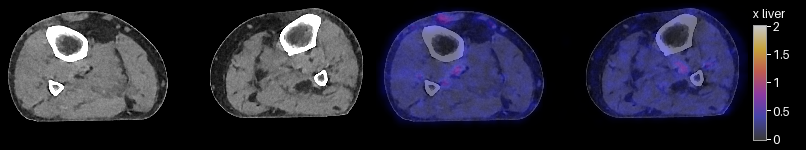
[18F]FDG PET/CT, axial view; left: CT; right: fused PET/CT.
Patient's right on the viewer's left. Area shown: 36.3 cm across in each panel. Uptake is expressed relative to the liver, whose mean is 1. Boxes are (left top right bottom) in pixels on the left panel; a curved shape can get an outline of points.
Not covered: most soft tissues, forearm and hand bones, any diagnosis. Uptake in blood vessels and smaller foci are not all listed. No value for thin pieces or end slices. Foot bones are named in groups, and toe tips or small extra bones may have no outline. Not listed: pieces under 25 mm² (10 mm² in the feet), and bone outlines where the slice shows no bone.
The slice passes through the lower legs.
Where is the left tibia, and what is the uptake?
At (280 13 321 54); about 0.1 x liver.
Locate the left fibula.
At (314 70 327 84).
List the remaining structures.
Right fibula: (48 79 63 95)
Right tibia: (45 25 87 61); about 0.1 x liver